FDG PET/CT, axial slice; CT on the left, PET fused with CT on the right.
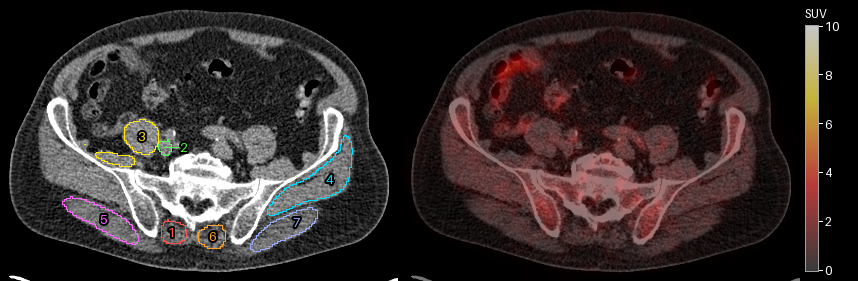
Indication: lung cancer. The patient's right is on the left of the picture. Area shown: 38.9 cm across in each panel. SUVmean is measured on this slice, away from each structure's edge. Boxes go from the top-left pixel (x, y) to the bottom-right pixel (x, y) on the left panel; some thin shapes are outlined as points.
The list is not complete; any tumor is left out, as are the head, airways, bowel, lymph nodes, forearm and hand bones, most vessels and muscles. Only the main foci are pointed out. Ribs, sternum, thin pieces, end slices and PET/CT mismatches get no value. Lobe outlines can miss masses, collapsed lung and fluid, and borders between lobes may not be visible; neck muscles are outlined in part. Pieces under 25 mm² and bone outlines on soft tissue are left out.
Pelvis.
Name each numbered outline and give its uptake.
1: right deep back muscles, SUVmean 0.7
2: right iliac vein
3: right psoas and iliacus, SUVmean 1.0
4: left gluteus medius, SUVmean 0.8
5: right gluteus maximus, SUVmean 0.7
6: left deep back muscles, SUVmean 0.6
7: left gluteus maximus, SUVmean 0.7
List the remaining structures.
Left iliac artery: (206, 125) to (242, 146)
Right iliac artery: (164, 128) to (174, 140)
Left iliac vein: (212, 139) to (234, 158); SUVmean 1.2
Right gluteus medius: (38, 127) to (125, 206); SUVmean 1.0
Left psoas: (243, 127) to (275, 163); SUVmean 1.1
Left iliacus: outline (321, 125) (322, 151) (311, 163) (275, 177) (259, 174) (259, 168) (281, 158) (299, 161) (303, 153) (316, 146); SUVmean 0.8
Left ilium: outline (326, 107) (335, 108) (342, 115) (339, 144) (335, 151) (309, 171) (279, 187) (249, 237) (242, 243) (232, 241) (233, 221) (239, 209) (258, 192) (261, 179) (278, 181) (289, 178) (302, 172) (321, 154) (326, 135) (323, 114); SUVmean 1.7
Right ilium: outline (58, 96) (65, 96) (68, 102) (72, 137) (89, 155) (110, 167) (134, 170) (135, 184) (151, 199) (157, 213) (154, 237) (139, 228) (116, 176) (79, 154) (56, 134) (47, 105); SUVmean 1.7
Sacrum: (135, 170) to (257, 231); SUVmean 1.5
Vertebra: (176, 153) to (229, 175); SUVmean 1.7